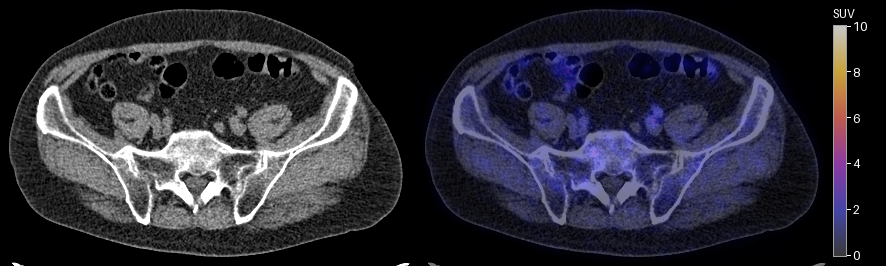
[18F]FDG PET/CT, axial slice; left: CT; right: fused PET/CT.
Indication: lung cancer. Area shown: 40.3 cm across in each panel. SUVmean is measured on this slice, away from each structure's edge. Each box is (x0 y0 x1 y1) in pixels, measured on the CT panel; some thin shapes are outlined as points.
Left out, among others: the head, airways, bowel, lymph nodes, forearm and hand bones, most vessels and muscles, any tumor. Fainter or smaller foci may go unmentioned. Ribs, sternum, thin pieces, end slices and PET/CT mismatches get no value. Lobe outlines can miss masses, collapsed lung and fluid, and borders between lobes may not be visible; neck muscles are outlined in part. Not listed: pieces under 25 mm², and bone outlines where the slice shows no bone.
The slice passes through the pelvis.
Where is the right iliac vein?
At (149 116 162 134).
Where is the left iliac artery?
At (238 107 246 117).
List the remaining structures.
Left gluteus maximus: (258 188 337 226); mean SUV 0.7
Left gluteus medius: (273 118 365 194); mean SUV 0.9
Sacrum: (127 130 262 212); mean SUV 1.3
Right iliac artery: (164 118 169 124)
Right paraspinal muscles: (153 198 188 226); mean SUV 0.6
Right iliac bone: outline 50,85 57,85 66,117 79,133 112,153 128,147 126,158 140,183 146,188 148,185 151,193 148,223 136,220 115,170 100,155 77,141 42,132 36,113 39,98; mean SUV 1.0
Left iliac vein: (232 121 245 135)
Right iliopsoas muscle: (72 104 148 149); mean SUV 0.9
Left paraspinal muscles: (199 199 229 227); mean SUV 0.8
Right gluteus maximus: (76 192 126 221); mean SUV 0.6
Right gluteus medius: (38 135 120 195); mean SUV 0.9
Left iliopsoas muscle: (249 93 332 149); mean SUV 0.8
Left iliac bone: outline 338,76 348,79 357,90 349,126 334,140 307,147 293,155 252,217 236,223 233,214 236,198 243,192 247,176 249,178 263,163 264,150 283,151 314,135 329,114; mean SUV 1.1